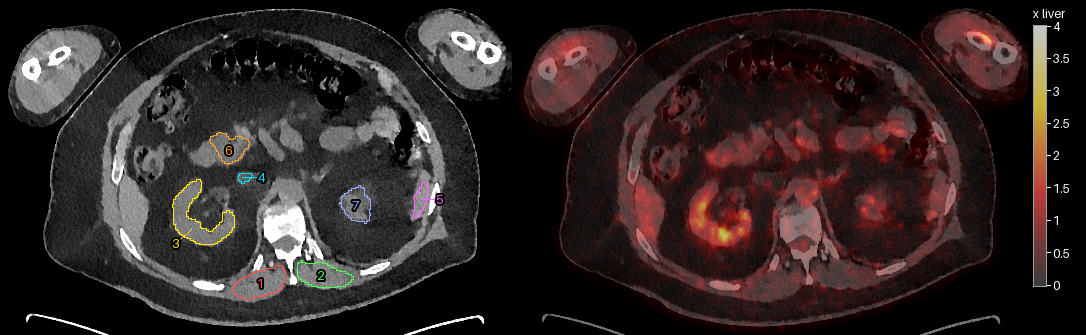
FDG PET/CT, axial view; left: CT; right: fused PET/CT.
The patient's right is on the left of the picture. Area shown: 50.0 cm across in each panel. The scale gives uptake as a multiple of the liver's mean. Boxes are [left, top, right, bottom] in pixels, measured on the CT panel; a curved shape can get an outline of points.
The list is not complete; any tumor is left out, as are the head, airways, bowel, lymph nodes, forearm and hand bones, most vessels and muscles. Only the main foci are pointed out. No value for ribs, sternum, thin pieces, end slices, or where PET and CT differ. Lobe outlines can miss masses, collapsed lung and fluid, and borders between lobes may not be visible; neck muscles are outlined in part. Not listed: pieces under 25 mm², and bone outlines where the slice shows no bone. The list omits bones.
Abdominal level.
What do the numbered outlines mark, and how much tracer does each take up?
1: right deep back muscles, mean uptake 0.3 times the liver's
2: left deep back muscles, mean uptake 0.3 times the liver's
3: right kidney, mean uptake 1.6 times the liver's
4: inferior vena cava
5: spleen
6: pancreas, mean uptake 0.7 times the liver's
7: left kidney
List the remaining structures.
Left adrenal gland: [313, 167, 327, 181]
Liver: [118, 176, 146, 241]; here 1.0 times the whole liver's mean
Aorta: [278, 178, 303, 201]; mean uptake 0.8 times the liver's
On PET there is increased uptake at [182, 201, 190, 213], [182, 220, 186, 226] and [202, 227, 214, 242], in or next to the right kidney (highest among them: peak uptake 3.4 times the liver's mean).